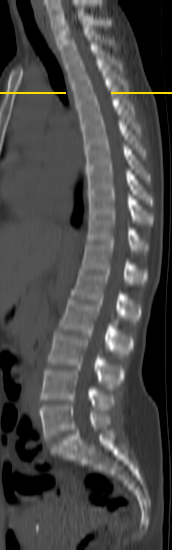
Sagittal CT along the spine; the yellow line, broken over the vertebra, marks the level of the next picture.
The slice is at T5.
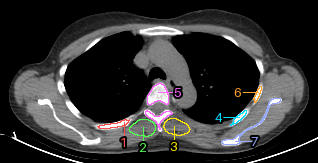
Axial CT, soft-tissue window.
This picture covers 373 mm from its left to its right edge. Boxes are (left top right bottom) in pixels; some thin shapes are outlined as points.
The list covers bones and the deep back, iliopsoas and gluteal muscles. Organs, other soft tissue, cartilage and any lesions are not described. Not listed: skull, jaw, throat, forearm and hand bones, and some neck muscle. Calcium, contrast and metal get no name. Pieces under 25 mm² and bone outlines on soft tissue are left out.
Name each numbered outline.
1: right 6th rib
2: right deep back muscles
3: left deep back muscles
4: left 5th rib
5: T5 vertebra
6: left 4th rib
7: left scapula
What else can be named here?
Left 2nd rib: (223 35 237 45)
Left 3rd rib: (256 61 262 73)
Right 2nd rib: (86 39 98 50)
Right 3rd rib: (60 65 65 76)
Right 4th rib: (59 82 65 94)
Right 5th rib: (67 102 79 117)
Sternum: (140 27 181 35)
Right scapula: outline 42,99 49,100 55,115 62,122 71,126 88,139 99,138 100,140 98,142 81,143 80,135 72,128 60,122 55,117 51,107 48,104 40,104 38,102